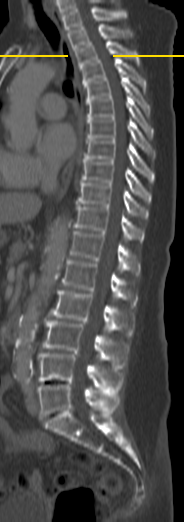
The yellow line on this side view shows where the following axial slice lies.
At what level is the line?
The slice is at T3.
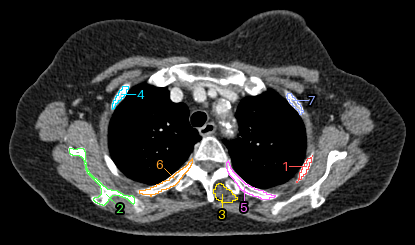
CT, axial slice, soft-tissue window.
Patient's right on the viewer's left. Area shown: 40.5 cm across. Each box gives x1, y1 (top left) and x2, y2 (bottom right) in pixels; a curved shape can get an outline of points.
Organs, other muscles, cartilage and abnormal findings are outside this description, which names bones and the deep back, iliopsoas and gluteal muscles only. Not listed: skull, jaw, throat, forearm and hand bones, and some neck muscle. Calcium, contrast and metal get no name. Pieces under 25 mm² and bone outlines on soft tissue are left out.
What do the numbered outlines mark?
1: left 3rd rib
2: right scapula
3: left deep back muscles
4: right 2nd rib
5: left 4th rib
6: right 4th rib
7: left 2nd rib
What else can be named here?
T3 vertebra: x1=196 y1=138 x2=226 y2=162 and x1=193 y1=174 x2=221 y2=200
Part of T4: x1=176 y1=166 x2=204 y2=189 and x1=225 y1=180 x2=238 y2=193 and x1=215 y1=169 x2=226 y2=176
Left 1st rib: x1=251 y1=80 x2=264 y2=94
Right 1st rib: x1=149 y1=75 x2=162 y2=86
Right 3rd rib: x1=105 y1=155 x2=117 y2=174
Sternum: x1=176 y1=63 x2=241 y2=83
Left scapula: outline 331,151 346,154 331,164 319,185 318,194 322,202 312,206 309,198 304,196 275,212 278,202 287,201 324,175
Right deep back muscles: x1=175 y1=184 x2=203 y2=200